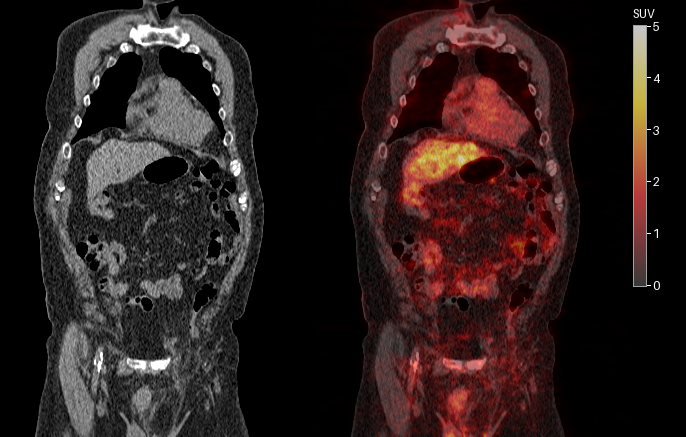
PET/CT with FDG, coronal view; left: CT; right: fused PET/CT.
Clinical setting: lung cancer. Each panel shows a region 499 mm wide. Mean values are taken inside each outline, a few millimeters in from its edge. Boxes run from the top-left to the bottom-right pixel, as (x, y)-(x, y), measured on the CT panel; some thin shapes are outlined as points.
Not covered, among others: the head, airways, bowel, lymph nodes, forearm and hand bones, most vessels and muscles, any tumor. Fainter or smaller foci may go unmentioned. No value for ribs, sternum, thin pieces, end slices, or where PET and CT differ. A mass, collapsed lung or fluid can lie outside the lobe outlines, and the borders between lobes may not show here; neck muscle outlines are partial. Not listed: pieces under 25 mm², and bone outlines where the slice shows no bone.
The plane lies in the front part of the trunk.
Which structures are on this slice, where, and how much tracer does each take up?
Anatomy and uptake:
- Liver: (86, 139)-(170, 198); SUVmean 2.7
- Right middle lobe: (75, 90)-(131, 138); SUVmean 0.4
- Left upper lobe: outline (163, 49) (173, 49) (181, 54) (198, 56) (199, 65) (208, 73) (211, 91) (217, 101) (217, 117) (222, 132) (199, 99) (194, 97) (177, 78) (164, 72) (159, 61) (159, 53); SUVmean 0.3
- Right upper lobe: (99, 54)-(140, 91); SUVmean 0.3
- Stomach: (141, 156)-(190, 183); SUVmean 0.4; in or next to it: peak SUV 4.7 in this picture
- Myocardium: (188, 109)-(211, 132); SUVmean 1.2
- Right atrium: (124, 92)-(140, 123); SUVmean 1.2
- Right ventricle: (141, 81)-(201, 143); SUVmean 1.6
- Right femoral artery: (94, 347)-(101, 368)
- Pulmonary artery: (160, 81)-(168, 83)
- Right iliopsoas: (75, 336)-(85, 350)
- Left pubic bone near the pubic tubercle: (151, 358)-(169, 368)
- Right pubic bone near the pubic tubercle: (126, 358)-(145, 368); SUVmean 1.7
- Sternum: (139, 24)-(181, 48)
- Right ribs: (121, 43)-(126, 52) and (107, 58)-(116, 67) and (94, 77)-(98, 87) and (84, 96)-(89, 106) and (75, 116)-(81, 127) and (63, 143)-(70, 157)
- Left ribs: (191, 45)-(198, 53) and (212, 84)-(218, 95) and (218, 109)-(224, 119) and (223, 131)-(231, 143) and (230, 161)-(239, 175)